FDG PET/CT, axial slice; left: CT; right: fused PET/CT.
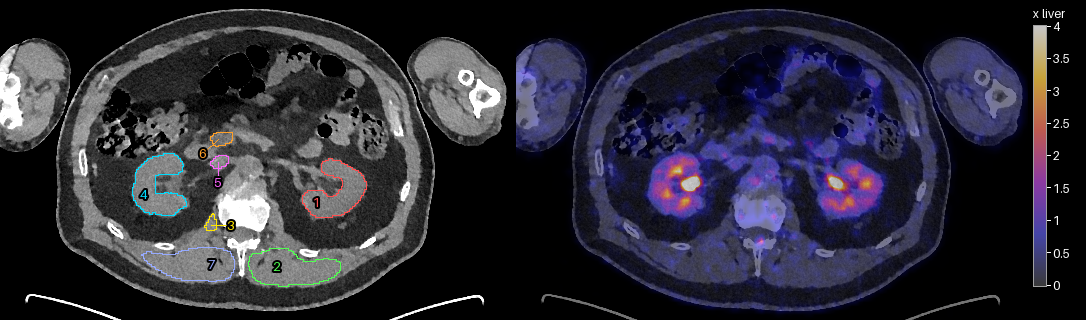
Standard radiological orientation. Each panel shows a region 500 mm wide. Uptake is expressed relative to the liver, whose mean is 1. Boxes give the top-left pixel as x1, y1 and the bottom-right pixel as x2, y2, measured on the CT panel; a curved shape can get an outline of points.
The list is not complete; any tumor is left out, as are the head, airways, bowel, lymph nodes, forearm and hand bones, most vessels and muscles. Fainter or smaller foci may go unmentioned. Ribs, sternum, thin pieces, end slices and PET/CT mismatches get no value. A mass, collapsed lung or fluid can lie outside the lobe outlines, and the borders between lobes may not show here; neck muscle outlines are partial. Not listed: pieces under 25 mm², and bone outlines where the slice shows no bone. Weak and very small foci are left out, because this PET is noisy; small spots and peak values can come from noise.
Abdominal level.
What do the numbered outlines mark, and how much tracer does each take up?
1: left kidney, mean uptake 1.6 times the liver's
2: left deep back muscles, mean uptake 0.3 times the liver's
3: right psoas
4: right kidney, mean uptake 1.7 times the liver's
5: inferior vena cava
6: pancreas, mean uptake 0.6 times the liver's
7: right deep back muscles, mean uptake 0.3 times the liver's
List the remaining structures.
Aorta: x1=238 y1=155 x2=263 y2=177; mean uptake 0.8 times the liver's
Left psoas: x1=272 y1=216 x2=279 y2=230
Vertebra: x1=218 y1=204 x2=269 y2=229 and outline 229,239 234,239 238,244 257,241 255,248 244,252 243,277 239,275 236,250 227,245; mean uptake 0.7 times the liver's
Right ribs: x1=80 y1=151 x2=86 y2=176 and x1=109 y1=224 x2=123 y2=238 and x1=155 y1=243 x2=173 y2=249
Left ribs: x1=395 y1=132 x2=402 y2=136 and x1=400 y1=182 x2=408 y2=201 and x1=358 y1=238 x2=374 y2=249 and x1=300 y1=248 x2=318 y2=257
On PET there is increased uptake at x1=310 y1=174 x2=331 y2=190, x1=314 y1=195 x2=337 y2=209 and x1=343 y1=177 x2=355 y2=188, in or next to the left kidney (highest among them: peak above 4 times the liver's mean, the top of the scale). Increased uptake in or close to the right kidney lies at x1=145 y1=187 x2=156 y2=198, x1=152 y1=159 x2=185 y2=191 and x1=163 y1=196 x2=174 y2=208; brightest of these: peak above 4 times the liver's mean, the top of the scale.